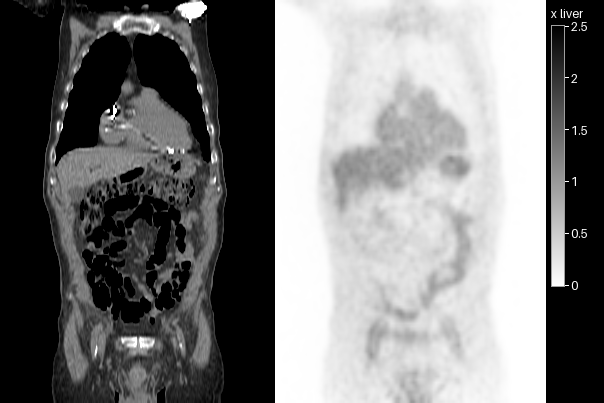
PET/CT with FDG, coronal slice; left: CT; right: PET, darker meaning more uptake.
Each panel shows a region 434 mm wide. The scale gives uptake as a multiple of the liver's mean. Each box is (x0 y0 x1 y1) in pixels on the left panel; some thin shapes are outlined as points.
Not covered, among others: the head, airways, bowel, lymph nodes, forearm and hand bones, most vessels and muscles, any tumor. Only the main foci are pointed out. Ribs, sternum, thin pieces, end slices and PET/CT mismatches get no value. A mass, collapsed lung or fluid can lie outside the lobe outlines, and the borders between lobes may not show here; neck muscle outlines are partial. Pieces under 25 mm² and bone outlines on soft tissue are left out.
The plane lies in the front part of the trunk.
Structures:
Gallbladder: (67 187 85 202); mean uptake 0.7 times the liver's
Liver: (57 147 156 202); here 0.9 times the whole liver's mean
Right lower lobe: (56 144 72 161)
Right middle lobe: (59 103 111 146); mean uptake 0.2 times the liver's
Left upper lobe: (134 34 209 158); mean uptake 0.1 times the liver's
Right upper lobe: (69 34 129 102); mean uptake 0.2 times the liver's
Stomach: (150 156 195 177) and (119 162 146 180); mean uptake 0.8 times the liver's
Myocardium: (155 112 189 146); mean uptake 0.8 times the liver's
Right atrium: (99 103 122 143); mean uptake 0.9 times the liver's
Left ventricle: (164 119 178 133); mean uptake 0.7 times the liver's
Right ventricle: (122 94 181 149); mean uptake 0.8 times the liver's
Aorta: (121 81 132 93)
Left femoral artery: (177 328 184 349)
Right femoral artery: (91 325 99 355)
Left femoral vein: (171 337 176 349)
Right femoral vein: (99 334 105 352)
Pulmonary artery: (141 87 154 93)
Right iliopsoas: (78 316 82 330)
Left pubic bone near the pubic tubercle: (139 337 154 349)
Right pubic bone near the pubic tubercle: (122 337 136 346); mean uptake 0.6 times the liver's
Sternum: (119 16 153 33)
Right ribs: (83 47 87 55) and (74 66 79 71) and (67 84 72 90) and (62 103 66 108) and (57 122 62 130) and (51 150 55 158)
Left ribs: (190 66 195 71) and (197 84 201 93) and (203 106 207 111) and (207 125 213 133) and (211 153 216 161)